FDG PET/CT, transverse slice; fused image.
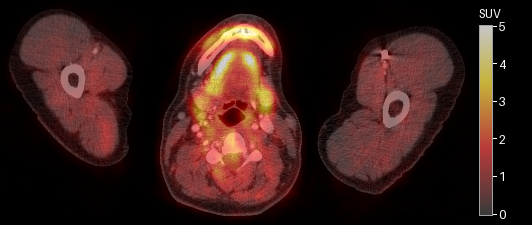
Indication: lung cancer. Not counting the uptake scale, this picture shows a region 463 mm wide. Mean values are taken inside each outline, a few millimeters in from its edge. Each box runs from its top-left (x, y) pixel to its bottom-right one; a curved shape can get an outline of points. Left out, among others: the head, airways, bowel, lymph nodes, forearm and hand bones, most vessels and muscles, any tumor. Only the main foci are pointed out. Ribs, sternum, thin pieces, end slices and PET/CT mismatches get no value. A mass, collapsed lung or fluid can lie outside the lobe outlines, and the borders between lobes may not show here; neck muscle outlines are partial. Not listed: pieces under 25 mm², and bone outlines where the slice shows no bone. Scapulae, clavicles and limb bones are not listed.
Level of the middle cervical spine.
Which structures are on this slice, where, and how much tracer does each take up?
Anatomy and uptake:
Cervical vertebrae (parts of two levels): (224, 133) to (243, 152) and (207, 150) to (220, 162) and (242, 150) to (261, 165)
An area of increased uptake lies at the level of the middle of the neck, over 4 cm in front of the spine, covering (238, 51) to (271, 113); peak above SUV 5, the top of the scale. A focus of increased uptake lies at the level of the middle of the neck, over 4 cm in front of the spine, at (206, 50) to (236, 94); peak above SUV 5, the top of the scale. Increased uptake at the level of the middle of the neck, over 4 cm in front of the spine, near the midline covers (206, 26) to (272, 48) (peak SUV 4.6 in this picture). Focal uptake at the level of the middle of the neck, right of the midline, in front of the spine, at (194, 99) to (206, 123): peak SUV 3.3 in this picture. A focus of increased uptake lies at the level of the middle of the neck, left of the midline, in front of the spine, at (245, 115) to (249, 121); peak SUV 2.8 in this picture.